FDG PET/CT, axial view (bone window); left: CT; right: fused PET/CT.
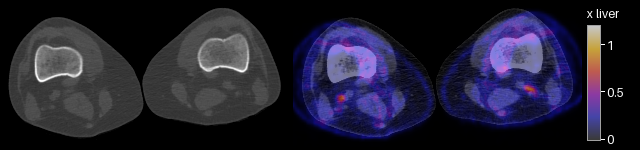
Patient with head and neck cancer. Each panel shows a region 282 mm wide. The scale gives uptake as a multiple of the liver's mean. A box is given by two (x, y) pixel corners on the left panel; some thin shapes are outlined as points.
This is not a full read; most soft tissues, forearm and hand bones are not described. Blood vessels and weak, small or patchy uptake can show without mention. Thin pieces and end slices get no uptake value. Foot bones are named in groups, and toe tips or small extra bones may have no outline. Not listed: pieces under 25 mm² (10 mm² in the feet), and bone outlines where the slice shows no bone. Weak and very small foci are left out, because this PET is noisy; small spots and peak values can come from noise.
Level of the knees.
[{"structure": "left femur", "location": "(196, 33)-(249, 72)", "uptake": "mean uptake 0.2 times the liver's"}, {"structure": "right femur", "location": "(34, 44)-(83, 82)", "uptake": "mean uptake 0.2 times the liver's"}]